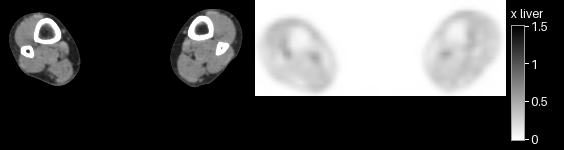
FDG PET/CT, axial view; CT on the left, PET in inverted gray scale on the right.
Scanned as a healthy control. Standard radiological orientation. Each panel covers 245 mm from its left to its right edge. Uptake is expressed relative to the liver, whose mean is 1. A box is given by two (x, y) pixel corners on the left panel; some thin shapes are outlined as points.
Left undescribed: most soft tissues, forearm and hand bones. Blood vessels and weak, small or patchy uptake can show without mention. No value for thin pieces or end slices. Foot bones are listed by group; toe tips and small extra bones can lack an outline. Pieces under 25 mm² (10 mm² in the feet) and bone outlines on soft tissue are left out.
Lower legs.
On this slice:
Left fibula: (216, 42)-(228, 54)
Right fibula: (21, 45)-(33, 57)
Left tibia: (188, 16)-(213, 40); about 0.1 x liver
Right tibia: (34, 18)-(60, 43); about 0.2 x liver